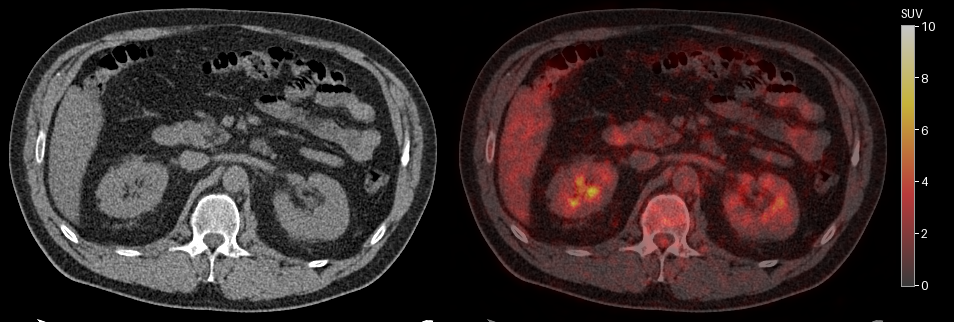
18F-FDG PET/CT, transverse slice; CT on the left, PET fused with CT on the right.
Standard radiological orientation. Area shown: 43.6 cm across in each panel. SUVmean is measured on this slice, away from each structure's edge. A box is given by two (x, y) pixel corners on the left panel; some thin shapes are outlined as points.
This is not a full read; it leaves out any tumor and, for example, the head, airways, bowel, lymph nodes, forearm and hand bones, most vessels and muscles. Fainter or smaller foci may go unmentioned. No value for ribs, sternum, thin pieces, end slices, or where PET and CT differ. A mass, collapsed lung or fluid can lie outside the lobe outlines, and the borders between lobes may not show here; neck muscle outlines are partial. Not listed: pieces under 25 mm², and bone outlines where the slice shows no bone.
The slice passes through the abdomen.
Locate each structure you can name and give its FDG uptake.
| Structure | Location | Uptake |
|---|---|---|
| left kidney | (274, 174)-(348, 239) | SUVmean 2.2 |
| right kidney | (95, 158)-(168, 217) | SUVmean 2.4 |
| liver | (49, 86)-(103, 222) | SUVmean 2.2 |
| pancreas | (181, 117)-(228, 146) | SUVmean 1.6 |
| aorta | (223, 166)-(247, 191) | SUVmean 1.8 |
| inferior vena cava | (180, 151)-(208, 170) | SUVmean 1.2 |
| left deep back muscles | (217, 257)-(313, 296) | SUVmean 0.8 |
| right deep back muscles | (95, 254)-(205, 288) | SUVmean 0.7 |
| left psoas | (243, 218)-(254, 240) | - |
| right psoas | (180, 224)-(187, 234) | - |
| vertebra | (169, 195)-(248, 256) and (209, 255)-(214, 280) | SUVmean 2.6 |
| right ribs | (37, 131)-(45, 162) and (61, 224)-(76, 242) and (115, 249)-(139, 255) | - |
| left ribs | (401, 157)-(408, 163) and (372, 224)-(385, 243) and (311, 260)-(327, 267) | - |
On PET there is increased uptake at (322, 196)-(333, 211), in or next to the left kidney (peak SUV 5.0 in this picture). Increased uptake in or close to the right kidney lies at (118, 176)-(149, 207); peak SUV 7.2 in this picture.